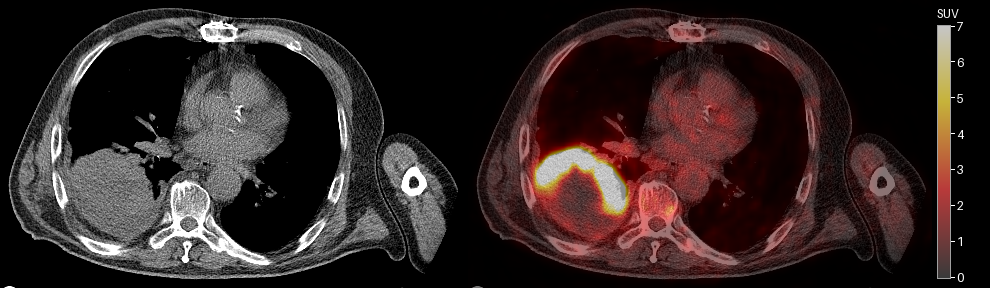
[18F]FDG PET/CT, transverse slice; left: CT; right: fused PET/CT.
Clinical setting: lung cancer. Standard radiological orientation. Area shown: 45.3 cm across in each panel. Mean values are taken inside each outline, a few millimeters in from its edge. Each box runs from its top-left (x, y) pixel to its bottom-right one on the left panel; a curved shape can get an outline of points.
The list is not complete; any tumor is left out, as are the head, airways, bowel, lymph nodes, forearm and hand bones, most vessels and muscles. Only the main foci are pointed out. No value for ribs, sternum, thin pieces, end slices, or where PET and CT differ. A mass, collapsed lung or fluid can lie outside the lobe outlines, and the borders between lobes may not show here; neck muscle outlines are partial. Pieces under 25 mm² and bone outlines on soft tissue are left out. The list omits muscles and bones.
The slice passes through the chest.
Structures:
- Left lower lobe: (221, 165) to (326, 252); SUVmean 0.6
- Right lower lobe: outline (96, 125) (125, 131) (140, 141) (116, 141) (110, 134) (95, 136) (70, 157) (69, 134) (72, 128) and (153, 157) to (179, 182); SUVmean 1.0
- Right middle lobe: (69, 46) to (182, 141); SUVmean 0.5
- Left upper lobe: (246, 43) to (339, 184); SUVmean 0.3
- Right upper lobe: (115, 37) to (215, 92); SUVmean 0.3
- Myocardium: (246, 99) to (289, 149); SUVmean 1.1
- Left atrium: (187, 126) to (259, 162); SUVmean 1.3
- Right atrium: (180, 77) to (203, 122); SUVmean 0.9
- Right ventricle: (224, 70) to (269, 105); SUVmean 1.0
- Aorta: (207, 168) to (240, 199) and (200, 93) to (232, 125); SUVmean 1.3
Increased uptake in the chest, right of the midline covers (64, 144) to (163, 218) (peak above SUV 7, the top of the scale). Focal uptake in the chest, right of the midline, at (155, 145) to (160, 150): peak SUV 2.8 in this picture.